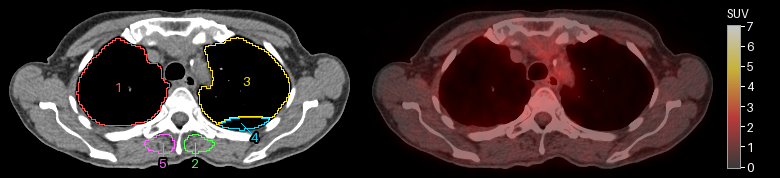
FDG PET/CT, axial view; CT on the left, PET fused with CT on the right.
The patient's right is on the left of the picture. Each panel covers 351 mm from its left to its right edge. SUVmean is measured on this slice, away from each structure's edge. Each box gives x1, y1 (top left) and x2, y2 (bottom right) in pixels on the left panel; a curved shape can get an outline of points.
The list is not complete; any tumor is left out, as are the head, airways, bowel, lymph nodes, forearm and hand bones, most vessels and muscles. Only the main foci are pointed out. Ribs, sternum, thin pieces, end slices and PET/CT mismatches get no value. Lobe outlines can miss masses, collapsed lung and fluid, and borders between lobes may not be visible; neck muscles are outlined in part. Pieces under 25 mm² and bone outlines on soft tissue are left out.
Chest.
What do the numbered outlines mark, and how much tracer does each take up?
1: right upper lobe, SUVmean about 0.7
2: left deep back muscles, SUVmean about 0.8
3: left upper lobe, SUVmean about 0.5
4: left lower lobe
5: right deep back muscles, SUVmean about 0.8
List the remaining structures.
Left clavicle: x1=193 y1=33 x2=206 y2=43
Left scapula: outline 313,100 317,102 316,106 306,111 296,129 274,141 267,148 264,156 245,161 251,153 264,148 278,136 293,129 302,116 304,102
Right scapula: outline 42,102 53,103 56,107 59,120 67,128 76,133 93,148 111,153 115,157 115,160 92,156 88,146 79,137 68,132 59,124 56,119 56,114 52,109 44,109 40,106 40,103
Sternum: x1=148 y1=18 x2=201 y2=35
Vertebrae (parts of two levels): x1=165 y1=88 x2=197 y2=111 and x1=145 y1=111 x2=175 y2=138 and x1=182 y1=112 x2=214 y2=138 and x1=176 y1=137 x2=180 y2=153
Right ribs: x1=121 y1=20 x2=149 y2=43 and x1=79 y1=51 x2=92 y2=71 and x1=70 y1=97 x2=77 y2=113 and outline 163,106 166,109 163,117 143,134 135,134 124,139 108,138 107,134 129,131 151,121 and x1=79 y1=115 x2=90 y2=128
Left ribs: x1=202 y1=20 x2=234 y2=42 and x1=264 y1=43 x2=283 y2=65 and x1=287 y1=89 x2=294 y2=107 and outline 196,108 211,124 232,132 251,135 251,138 232,139 214,135 196,117 194,113 and x1=265 y1=118 x2=278 y2=130